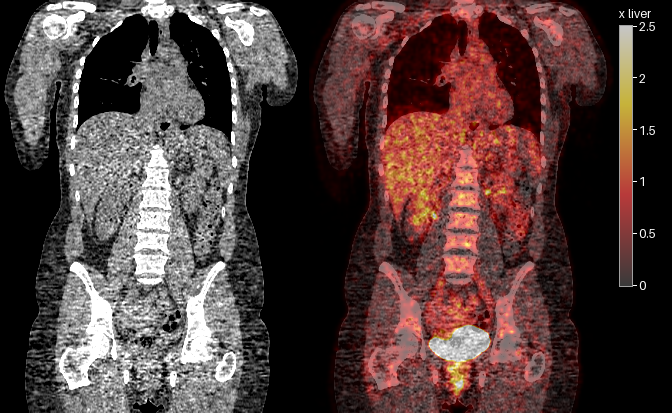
FDG PET/CT, coronal reformat; CT on the left, PET fused with CT on the right.
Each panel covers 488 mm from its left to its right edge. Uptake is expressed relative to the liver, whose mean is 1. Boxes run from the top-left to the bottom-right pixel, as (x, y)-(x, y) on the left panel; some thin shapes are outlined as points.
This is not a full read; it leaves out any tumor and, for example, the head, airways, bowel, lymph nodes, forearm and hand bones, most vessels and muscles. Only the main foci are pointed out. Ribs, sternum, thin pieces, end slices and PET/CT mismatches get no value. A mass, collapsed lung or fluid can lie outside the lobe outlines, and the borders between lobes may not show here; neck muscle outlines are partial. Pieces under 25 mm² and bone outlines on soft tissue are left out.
The plane lies in the middle of the trunk.
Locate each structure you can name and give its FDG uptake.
Outlined structures:
Bladder: (160, 340)-(168, 346)
Left kidney: (185, 174)-(204, 213) and (179, 164)-(184, 169); about 1.0 x liver
Right kidney: (95, 187)-(120, 239) and (126, 179)-(136, 186); about 1.0 x liver
Liver: (75, 113)-(146, 225); here 1.1 times the whole liver's mean
Lower lobe of the left lung: (198, 104)-(231, 140) and (181, 127)-(186, 129); about 0.3 x liver
Lower lobe of the right lung: (77, 91)-(139, 128); about 0.4 x liver
Middle lobe of the right lung: (79, 73)-(139, 96); about 0.3 x liver
Upper lobe of the left lung: (170, 15)-(230, 106); about 0.3 x liver
Upper lobe of the right lung: (82, 18)-(147, 75); about 0.3 x liver
Pancreas: (195, 158)-(212, 178); about 0.6 x liver
Spleen: (191, 127)-(230, 186); about 0.6 x liver
Stomach with its contents: (180, 132)-(203, 153); about 0.8 x liver
Heart muscle: (174, 89)-(204, 122)
Left atrium: (148, 72)-(185, 107); about 0.8 x liver
Right atrium: (142, 92)-(158, 112)
Left ventricle: (178, 94)-(196, 115); about 0.9 x liver
Aorta: (164, 129)-(178, 159) and (159, 44)-(178, 59); about 0.9 x liver
Left iliac vein: (164, 268)-(180, 302); about 0.8 x liver
Right iliac vein: (127, 277)-(133, 288)
IVC: (136, 107)-(153, 132) and (133, 157)-(144, 173); about 0.9 x liver
Pulmonary artery: (170, 56)-(181, 68) and (145, 63)-(161, 71); about 0.8 x liver
Left gluteus maximus: (214, 387)-(233, 412) and (235, 327)-(239, 339); about 0.2 x liver
Right gluteus maximus: (65, 398)-(78, 412); about 0.2 x liver
Left gluteus medius: (209, 271)-(238, 349); about 0.3 x liver
Right gluteus medius: (56, 274)-(83, 352); about 0.3 x liver
Left gluteus minimus: (207, 312)-(219, 346)
Right gluteus minimus: outline (85, 294) (90, 303) (90, 317) (84, 333) (71, 346) (78, 334); about 0.3 x liver
Left iliopsoas muscle: (168, 193)-(208, 296); about 0.2 x liver
Right iliopsoas muscle: outline (137, 193) (140, 201) (137, 206) (138, 222) (135, 230) (136, 239) (133, 248) (133, 260) (117, 290) (116, 296) (112, 302) (109, 302) (95, 288) (85, 267) (94, 268) (104, 277) (106, 276) (107, 262) (115, 237); about 0.2 x liver
Left iliac bone and acetabulum: outline (220, 261) (223, 267) (209, 284) (203, 300) (203, 317) (210, 334) (209, 339) (197, 339) (191, 345) (188, 343) (187, 349) (191, 350) (198, 359) (194, 362) (182, 362) (181, 351) (188, 329) (188, 300) (200, 292) (210, 269); about 0.6 x liver
Left ischiopubic ramus and ischium: (168, 371)-(175, 386)
Right iliac bone and acetabulum: outline (73, 262) (77, 262) (84, 268) (94, 288) (110, 306) (110, 323) (112, 337) (114, 338) (114, 348) (116, 349) (114, 359) (111, 355) (111, 347) (108, 346) (106, 341) (98, 334) (90, 334) (87, 331) (87, 325) (91, 320) (90, 297) (82, 281) (73, 271) (70, 271) (70, 265); about 0.6 x liver
Right ischiopubic ramus: (123, 371)-(128, 383)
Sacrum: (138, 278)-(161, 283)
Left clavicle: (218, 3)-(242, 14); about 0.3 x liver
Right clavicle: (62, 1)-(94, 12); about 0.3 x liver
Left femur: (215, 351)-(235, 381) and (190, 337)-(213, 361); about 0.3 x liver
Right femur: (59, 332)-(108, 389); about 0.4 x liver
Right humerus: (43, 13)-(65, 40); about 0.4 x liver
Left scapula: (224, 13)-(253, 46) and (250, 6)-(263, 17); about 0.6 x liver
Right scapula: (63, 10)-(84, 37) and (47, 3)-(61, 12); about 0.4 x liver
Vertebrae (parts of 8 levels): (145, 0)-(164, 3) and (146, 4)-(164, 17) and (148, 151)-(166, 166) and (143, 168)-(168, 186) and (139, 190)-(170, 208) and (137, 211)-(169, 230) and (134, 233)-(167, 251) and (134, 255)-(166, 273); about 1.0 x liver
Right ribs: (142, 7)-(144, 12) and (111, 22)-(121, 31) and (92, 38)-(98, 46) and (80, 57)-(84, 65) and (76, 70)-(80, 78) and (73, 83)-(77, 91) and (74, 98)-(77, 107) and (73, 116)-(77, 126) and (71, 136)-(73, 148) and (70, 164)-(73, 175) and (75, 192)-(78, 200)
Left ribs: (167, 6)-(172, 12) and (188, 16)-(201, 24) and (212, 29)-(219, 39) and (223, 48)-(228, 56) and (228, 63)-(231, 71) and (231, 79)-(234, 87) and (231, 95)-(234, 104) and (232, 111)-(234, 122) and (231, 132)-(234, 144) and (233, 157)-(234, 167) and (228, 183)-(231, 192) and (221, 208)-(223, 216)
Increased uptake in or close to the bladder lies at (120, 325)-(180, 361); peak above the display maximum of 2.5 x liver. On PET there is increased uptake at (177, 190)-(180, 192), in or next to the left kidney (up to 2.3 x liver). On PET there is increased uptake at (123, 212)-(126, 217), in or next to the right kidney (peak above the display maximum of 2.5 x liver). The bladder's uptake reaches beyond its CT outline.
There is also increased uptake at (146, 379)-(153, 389) (peak above the display maximum of 2.5 x liver), outside the named organs. Uptake is also increased at (146, 363)-(148, 367) (up to 2.3 x liver).